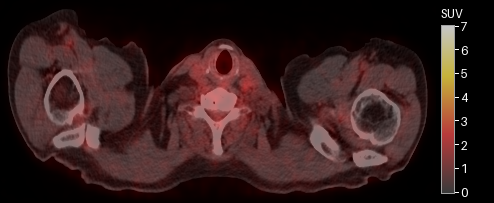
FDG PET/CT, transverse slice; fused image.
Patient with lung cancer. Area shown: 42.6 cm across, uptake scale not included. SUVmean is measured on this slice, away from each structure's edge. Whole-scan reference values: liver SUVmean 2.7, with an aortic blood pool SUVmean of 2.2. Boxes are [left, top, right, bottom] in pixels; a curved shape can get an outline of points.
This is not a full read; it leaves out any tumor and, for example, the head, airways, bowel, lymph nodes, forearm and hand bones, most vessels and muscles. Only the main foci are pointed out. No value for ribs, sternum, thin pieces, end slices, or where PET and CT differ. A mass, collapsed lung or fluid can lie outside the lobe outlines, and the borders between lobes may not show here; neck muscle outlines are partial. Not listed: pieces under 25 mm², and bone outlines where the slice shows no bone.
The slice passes through the lower neck.
Structures:
- Left deep back muscles (part): [225, 124, 251, 152]; SUVmean 0.9
- Right deep back muscles (part): [182, 122, 207, 149]; SUVmean 1.0
- Left clavicle: [310, 124, 340, 158]; SUVmean 0.6
- Right clavicle: [86, 125, 99, 147]
- Left humerus: [350, 88, 399, 145]; SUVmean 0.4
- Right humerus: [44, 69, 85, 128]; SUVmean 0.6
- Left scapula: [353, 149, 385, 166]; SUVmean 0.6
- Right scapula: [53, 118, 87, 147]; SUVmean 0.7
- Cervical vertebrae (parts of two levels): [202, 89, 236, 108] and [200, 98, 210, 108] and [223, 99, 235, 109] and outline 186,104 201,107 216,122 240,107 247,107 250,111 232,118 222,127 219,135 222,151 217,154 211,125 205,118 179,109 180,105; SUVmean 1.3